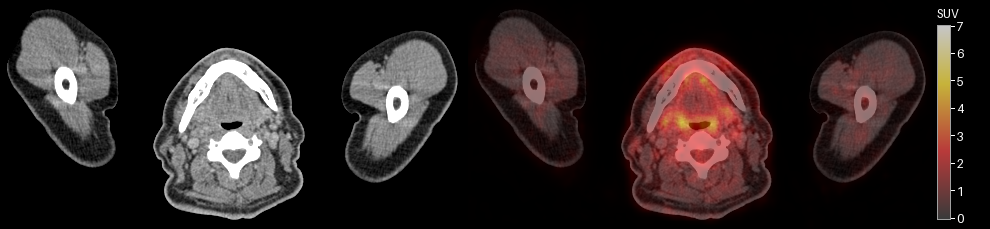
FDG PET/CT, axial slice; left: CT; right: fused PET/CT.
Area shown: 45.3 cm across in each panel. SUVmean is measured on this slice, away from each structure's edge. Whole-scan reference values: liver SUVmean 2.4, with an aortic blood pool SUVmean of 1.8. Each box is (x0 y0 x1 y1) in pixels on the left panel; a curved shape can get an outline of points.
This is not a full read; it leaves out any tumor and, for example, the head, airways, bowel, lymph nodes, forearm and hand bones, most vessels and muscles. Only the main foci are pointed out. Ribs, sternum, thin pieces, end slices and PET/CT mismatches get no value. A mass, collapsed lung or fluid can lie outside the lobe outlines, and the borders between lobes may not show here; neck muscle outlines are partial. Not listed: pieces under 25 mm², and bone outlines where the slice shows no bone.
Level of the middle cervical spine.
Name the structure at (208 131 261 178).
Cervical vertebra, SUVmean 1.9.
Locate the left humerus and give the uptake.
At (386 86 407 123); SUVmean 0.9.
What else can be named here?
Right humerus: (55 67 77 105); SUVmean 0.7
There is a focus of increased uptake at the level of the middle of the neck, right of the midline, in front of the spine (peak SUV 4.9 in this picture), at (207 113 223 129). Focal uptake at the level of the middle of the neck, over 4 cm in front of the spine, near the midline, at (232 76 239 85): peak SUV 4.4 in this picture. Focal uptake at the level of the middle of the neck, near the midline, next to the spine, at (230 117 249 131): peak SUV 4.2 in this picture. Focal uptake at the level of the middle of the neck, left of the midline, in front of the spine, at (254 108 260 114): peak SUV 3.5 in this picture.